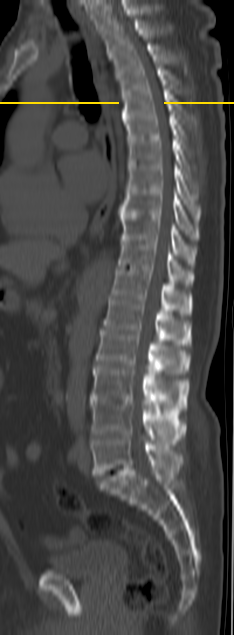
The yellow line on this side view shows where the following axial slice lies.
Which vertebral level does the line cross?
The line crosses the T5 vertebral body.
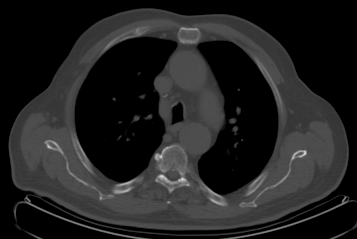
CT, axial slice, bone window.
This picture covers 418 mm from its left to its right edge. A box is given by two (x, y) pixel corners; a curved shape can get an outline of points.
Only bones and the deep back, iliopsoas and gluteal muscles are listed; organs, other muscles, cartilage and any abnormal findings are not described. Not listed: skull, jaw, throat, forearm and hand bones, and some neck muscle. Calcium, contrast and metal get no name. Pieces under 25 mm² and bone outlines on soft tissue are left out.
T5 vertebra: (155, 145)-(197, 191). Left 3rd rib: outline (256, 60) (264, 68) (275, 86) (281, 101) (282, 112) (279, 111) (272, 89). Left 4th rib: (245, 173)-(265, 195). Left 5th rib at outline (199, 181) (220, 196) (225, 204) (218, 204) (210, 200) (207, 193) (200, 187). The right 3rd rib is at (101, 31)-(137, 53). Right 4th rib: outline (73, 136) (76, 138) (80, 148) (89, 161) (93, 173) (91, 173) (81, 161) (73, 143). The right 5th rib is at (114, 178)-(141, 192). Sternum: (178, 27)-(200, 43). The left scapula is at outline (298, 150) (304, 150) (306, 153) (291, 161) (290, 170) (282, 181) (263, 191) (257, 197) (255, 206) (240, 206) (241, 202) (252, 201) (266, 187) (279, 181) (288, 171) (292, 154). Right scapula at outline (47, 140) (52, 140) (61, 147) (68, 167) (73, 174) (94, 186) (104, 195) (109, 196) (101, 199) (94, 188) (73, 176) (67, 169) (63, 155) (59, 151) (49, 148) (45, 143). The left deep back muscles are at (174, 189)-(198, 206). Right deep back muscles at (141, 185)-(165, 203).